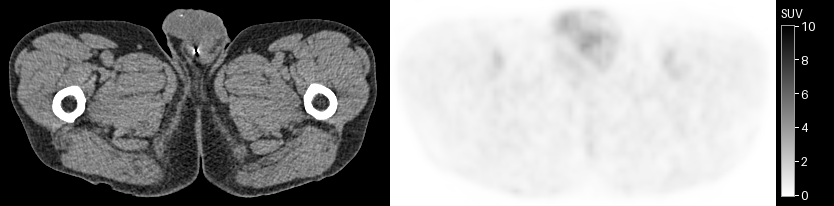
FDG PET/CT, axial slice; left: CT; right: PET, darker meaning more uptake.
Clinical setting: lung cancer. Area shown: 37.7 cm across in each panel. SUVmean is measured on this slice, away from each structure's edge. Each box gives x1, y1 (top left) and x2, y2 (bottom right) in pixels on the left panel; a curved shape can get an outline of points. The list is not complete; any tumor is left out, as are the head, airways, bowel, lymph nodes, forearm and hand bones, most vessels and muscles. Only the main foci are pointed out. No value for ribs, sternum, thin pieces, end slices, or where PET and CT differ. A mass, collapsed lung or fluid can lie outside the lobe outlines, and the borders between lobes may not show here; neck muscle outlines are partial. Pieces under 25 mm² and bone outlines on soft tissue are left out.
Upper thighs.
On this slice:
- Left gluteus maximus: x1=249 y1=130 x2=334 y2=183; SUVmean 0.5
- Right gluteus maximus: x1=59 y1=132 x2=155 y2=180; SUVmean 0.6
- Left femur: x1=304 y1=83 x2=337 y2=119; SUVmean 0.7
- Right femur: x1=52 y1=85 x2=85 y2=122; SUVmean 0.5